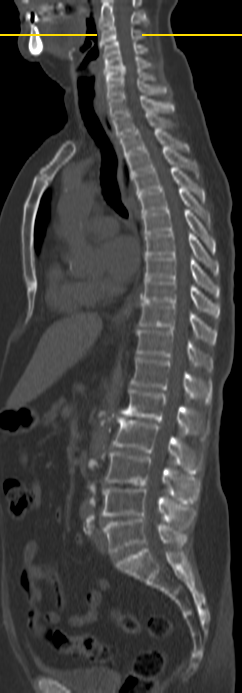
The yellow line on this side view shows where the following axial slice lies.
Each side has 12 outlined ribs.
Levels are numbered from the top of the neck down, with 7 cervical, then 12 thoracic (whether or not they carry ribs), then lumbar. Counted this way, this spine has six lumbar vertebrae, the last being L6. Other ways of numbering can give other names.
The line crosses the C3 vertebral body.
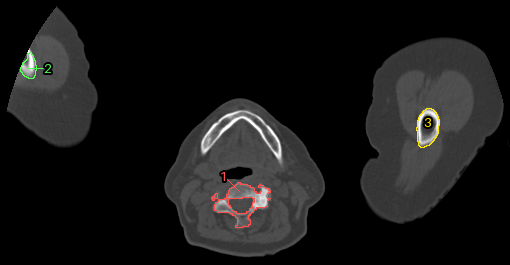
Transverse CT slice, bone window.
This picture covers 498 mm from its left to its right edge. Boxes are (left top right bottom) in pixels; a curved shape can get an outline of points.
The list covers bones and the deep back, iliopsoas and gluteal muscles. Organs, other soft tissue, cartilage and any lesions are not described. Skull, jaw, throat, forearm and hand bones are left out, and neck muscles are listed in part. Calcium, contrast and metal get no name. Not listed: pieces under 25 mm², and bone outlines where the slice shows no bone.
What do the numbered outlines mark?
1: C3
2: right humerus
3: left humerus